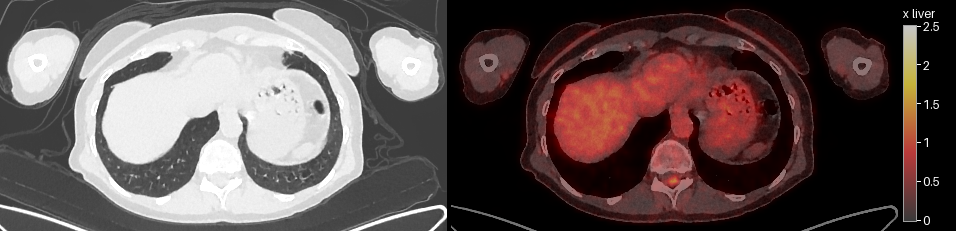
PET/CT with FDG, axial slice (lung window); CT on the left, PET fused with CT on the right.
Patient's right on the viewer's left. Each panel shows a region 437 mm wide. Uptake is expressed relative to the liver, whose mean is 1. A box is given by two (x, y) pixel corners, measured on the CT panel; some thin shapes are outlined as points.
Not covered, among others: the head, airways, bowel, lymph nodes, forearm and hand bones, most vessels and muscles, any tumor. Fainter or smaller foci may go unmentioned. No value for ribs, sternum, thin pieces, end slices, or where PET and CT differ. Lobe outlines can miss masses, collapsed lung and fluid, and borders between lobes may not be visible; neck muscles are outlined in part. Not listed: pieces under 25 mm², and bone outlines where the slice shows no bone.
Level of the lung bases and upper abdomen.
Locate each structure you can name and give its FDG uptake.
| Structure | Location | Uptake |
|---|---|---|
| liver | (103, 51)-(257, 164) | here 0.9 times the whole liver's mean |
| left lower lobe | outline (303, 54) (317, 63) (328, 77) (339, 103) (342, 144) (336, 162) (322, 181) (294, 193) (281, 193) (261, 187) (247, 173) (238, 137) (245, 126) (248, 150) (261, 162) (278, 168) (306, 165) (320, 156) (329, 139) (332, 109) (321, 80) (306, 68) (289, 65) | mean uptake 0.1 times the liver's |
| right lower lobe | outline (108, 83) (111, 87) (102, 109) (99, 130) (105, 148) (125, 165) (142, 166) (156, 162) (177, 144) (191, 120) (217, 112) (219, 127) (200, 148) (193, 174) (185, 184) (163, 196) (148, 196) (125, 190) (112, 179) (95, 147) (95, 114) (103, 88) | mean uptake 0.1 times the liver's |
| right middle lobe | outline (160, 51) (167, 51) (170, 58) (156, 68) (141, 70) (105, 84) (112, 72) | - |
| left upper lobe | (284, 51)-(302, 62) | - |
| spleen | (290, 142)-(317, 161) | - |
| stomach | (250, 72)-(306, 157) | mean uptake 0.7 times the liver's |
| aorta | (220, 115)-(242, 136) | mean uptake 0.8 times the liver's |
| inferior vena cava | (189, 102)-(211, 116) | mean uptake 0.7 times the liver's |
| left deep back muscles | (228, 187)-(278, 211) | mean uptake 0.2 times the liver's |
| right deep back muscles | (170, 187)-(218, 211) | mean uptake 0.2 times the liver's |
| left humerus | (403, 57)-(422, 75) | mean uptake 0.2 times the liver's |
| right humerus | (28, 53)-(47, 71) | mean uptake 0.2 times the liver's |
| vertebrae (parts of two levels) | (198, 140)-(240, 188) and (201, 183)-(239, 208) | mean uptake 0.6 times the liver's |
| right ribs | (131, 49)-(147, 60) and (100, 70)-(112, 82) and (91, 101)-(98, 116) and (89, 137)-(96, 156) and (109, 178)-(130, 196) and (155, 197)-(170, 203) | - |
| left ribs | (288, 40)-(304, 49) and (319, 61)-(330, 74) and (337, 95)-(342, 108) and (343, 126)-(349, 143) and (317, 170)-(333, 188) and (274, 195)-(294, 200) | - |